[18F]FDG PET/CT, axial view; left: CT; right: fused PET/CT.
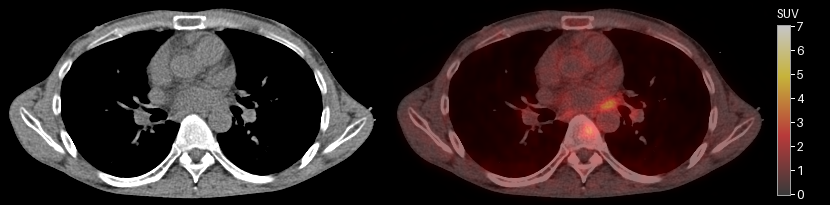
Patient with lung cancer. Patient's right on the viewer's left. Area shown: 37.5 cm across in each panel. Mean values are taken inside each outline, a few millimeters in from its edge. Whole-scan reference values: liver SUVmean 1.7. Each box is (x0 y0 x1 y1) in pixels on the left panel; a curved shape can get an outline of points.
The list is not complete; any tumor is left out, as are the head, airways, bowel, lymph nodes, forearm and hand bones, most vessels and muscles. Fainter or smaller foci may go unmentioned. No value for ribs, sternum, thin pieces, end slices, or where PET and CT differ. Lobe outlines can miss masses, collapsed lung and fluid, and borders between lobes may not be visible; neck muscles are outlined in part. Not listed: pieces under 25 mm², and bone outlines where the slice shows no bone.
Thoracic level.
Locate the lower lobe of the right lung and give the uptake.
At (74 122 179 176); mean SUV 0.7, below the liver.
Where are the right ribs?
At (91 35 110 47) and (58 62 70 78) and (54 95 60 114) and (61 132 76 156) and outline 173,144 178,147 178,156 153,181 114,185 100,176 107,174 118,179 142,176 168,156.
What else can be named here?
Right scapula: outline 22,108 39,123 62,151 55,149 26,123 21,115
Sternum: (173 15 206 29)
Right paraspinal muscles: (158 169 190 191); mean SUV 0.7
Pulmonary artery: (246 111 256 121)
Upper lobe of the left lung: (218 29 321 134); mean SUV 0.5, well below the liver
Left paraspinal muscles: (200 169 236 191); mean SUV 0.7
Middle lobe of the right lung: (61 46 148 141); mean SUV 0.5, well below the liver
Right atrium: (149 48 168 76); mean SUV 0.9, below the liver
Lower lobe of the left lung: (217 117 314 165) and (253 168 266 173); mean SUV 0.6, well below the liver
Aorta: (171 54 197 78) and (209 109 231 131); mean SUV 1.1, below the liver
Left atrium: (175 86 208 110); mean SUV 1.0, below the liver
Left ribs: (275 37 302 56) and (315 72 325 93) and (320 108 328 131) and (300 143 318 167) and outline 215,143 221,154 237,168 270,179 254,182 236,177 213,155 211,149
Upper lobe of the right lung: (101 31 171 64)
Pulmonary trunk: (195 39 224 65); mean SUV 0.9, below the liver
Left scapula: outline 359,120 363,120 363,123 355,134 333,149 325,151 349,126
Vertebrae (parts of two levels): (176 116 214 149) and (179 154 189 161) and (203 154 212 161) and (179 160 214 181)
There is a focus of increased uptake in the chest, left of the midline, next to the aorta (SUV up to 3.7 here), at (211 98 229 107).